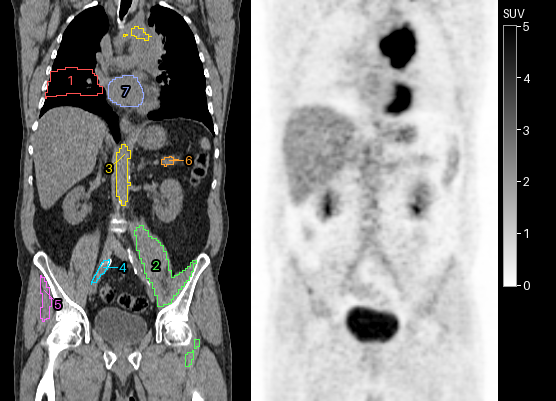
[18F]FDG PET/CT, coronal slice; left: CT; right: PET, darker meaning more uptake.
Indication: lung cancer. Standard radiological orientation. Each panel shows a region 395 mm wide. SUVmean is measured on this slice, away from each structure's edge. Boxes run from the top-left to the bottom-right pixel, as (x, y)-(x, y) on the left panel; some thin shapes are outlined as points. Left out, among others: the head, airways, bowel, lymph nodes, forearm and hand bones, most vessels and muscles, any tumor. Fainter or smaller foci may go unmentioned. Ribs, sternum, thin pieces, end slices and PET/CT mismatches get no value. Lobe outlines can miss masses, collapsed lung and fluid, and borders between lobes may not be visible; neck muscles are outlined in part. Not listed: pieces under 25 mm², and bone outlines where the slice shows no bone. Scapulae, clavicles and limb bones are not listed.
The plane lies in the middle of the trunk.
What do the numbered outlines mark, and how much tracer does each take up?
1: middle lobe of the right lung, mean SUV 0.6
2: left iliopsoas muscle, mean SUV 0.8
3: aorta, mean SUV 1.8
4: right iliac or femoral artery, mean SUV 1.9
5: right gluteus minimus, mean SUV 0.9
6: pancreas, mean SUV 1.5
7: left atrium, mean SUV 1.7
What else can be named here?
Left adrenal: (136, 157)-(148, 173)
Right adrenal: (100, 148)-(107, 158) and (98, 165)-(99, 170)
Left kidney: (154, 180)-(181, 222); mean SUV 2.3
Right kidney: (62, 186)-(89, 224); mean SUV 2.5
Liver: (34, 105)-(102, 209) and (106, 135)-(112, 147); mean SUV 2.0
Lower lobe of the left lung: (152, 82)-(214, 134); mean SUV 0.5
Lower lobe of the right lung: outline (67, 94) (79, 94) (80, 96) (102, 94) (102, 100) (105, 101) (107, 108) (110, 109) (110, 115) (115, 118) (115, 125) (118, 126) (118, 140) (113, 136) (111, 122) (108, 121) (105, 115) (100, 115) (97, 111) (90, 111) (79, 104) (60, 102) (59, 104) (47, 106) (40, 113) (40, 107) (47, 97) (66, 96); mean SUV 0.4
Upper lobe of the left lung: (149, 4)-(204, 93); mean SUV 0.5
Upper lobe of the right lung: (50, 6)-(107, 70); mean SUV 0.5
Spleen: (202, 139)-(209, 149)
Stomach with its contents: (134, 126)-(166, 149); mean SUV 2.0
Heart muscle: (139, 92)-(156, 111); above the display maximum of SUV 5
Left iliac or femoral artery: outline (128, 249) (131, 249) (135, 253) (141, 268) (141, 273) (149, 284) (135, 273) (134, 266) (129, 258); mean SUV 1.8
Left iliac or femoral vein: (114, 245)-(128, 259) and (146, 287)-(153, 301); mean SUV 1.3
Right iliac or femoral vein: (101, 244)-(112, 261) and (89, 283)-(96, 293); mean SUV 1.3
IVC: (103, 124)-(110, 138) and (106, 229)-(115, 239)
Portal or splenic vein: (154, 161)-(158, 164)
Pulmonary artery: (110, 54)-(146, 70); mean SUV 1.4
Left gluteus medius: (202, 270)-(219, 323); mean SUV 0.8
Right gluteus medius: (21, 270)-(39, 333); mean SUV 0.8
Left gluteus minimus: (192, 279)-(206, 329); mean SUV 0.9
Right iliopsoas muscle: (47, 238)-(97, 304); mean SUV 0.8
Left pelvic bone: outline (199, 253) (207, 255) (208, 263) (196, 277) (186, 311) (186, 319) (184, 321) (171, 321) (167, 327) (162, 327) (160, 340) (157, 342) (155, 340) (155, 320) (157, 315) (163, 307) (171, 304) (179, 295) (193, 273) and (129, 352)-(140, 368); mean SUV 1.2
Right pelvic bone: outline (38, 251) (45, 253) (48, 267) (60, 288) (70, 300) (79, 305) (84, 311) (88, 320) (88, 342) (85, 340) (83, 329) (79, 329) (74, 323) (61, 323) (56, 319) (56, 304) (54, 303) (51, 287) (42, 270) (34, 263) (34, 255) and (103, 350)-(115, 368); mean SUV 1.2
Vertebrae (parts of two levels): (111, 217)-(123, 222) and (111, 229)-(123, 231)
Right ribs: (83, 2)-(96, 8) and (66, 15)-(72, 21) and (57, 34)-(61, 42) and (51, 51)-(55, 57) and (46, 66)-(50, 74) and (42, 81)-(47, 91) and (39, 97)-(43, 108) and (32, 122)-(37, 130) and (28, 146)-(31, 155) and (28, 176)-(31, 183)
Left ribs: (160, 2)-(172, 8) and (183, 17)-(190, 23) and (195, 34)-(198, 42) and (199, 52)-(203, 61) and (204, 69)-(208, 76) and (206, 86)-(211, 95) and (208, 103)-(212, 113) and (213, 124)-(217, 134) and (215, 148)-(217, 156) and (212, 180)-(215, 186)
Increased uptake in or close to the left kidney lies at (162, 206)-(168, 213); peak above the display maximum of SUV 5. On PET there is increased uptake at (74, 202)-(78, 213), in or next to the right kidney (peak above the display maximum of SUV 5).
An area of increased uptake lies in the chest, left of the midline, next to the upper lobe of the left lung and the aorta, covering (127, 22)-(165, 70); peak above the display maximum of SUV 5.
There is also increased uptake at (97, 307)-(145, 340) (peak above the display maximum of SUV 5).